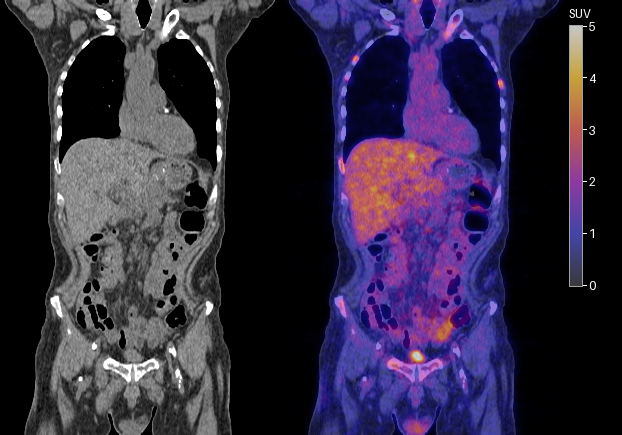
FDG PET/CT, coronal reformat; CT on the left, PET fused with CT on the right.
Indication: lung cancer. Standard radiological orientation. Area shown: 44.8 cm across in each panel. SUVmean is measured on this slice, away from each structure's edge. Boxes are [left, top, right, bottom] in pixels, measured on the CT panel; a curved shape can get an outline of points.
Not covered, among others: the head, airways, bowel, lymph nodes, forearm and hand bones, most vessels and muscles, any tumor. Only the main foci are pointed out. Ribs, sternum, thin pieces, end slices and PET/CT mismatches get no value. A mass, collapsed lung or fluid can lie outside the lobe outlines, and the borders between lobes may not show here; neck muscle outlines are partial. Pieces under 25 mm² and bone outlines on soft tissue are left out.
The plane lies in the middle of the trunk.
Anatomy and uptake:
Urinary bladder: [123, 349, 142, 363]; peak over SUV 5, where the scale ends
Liver: [61, 139, 161, 243]; SUVmean about 2.8
Left lower lobe: [199, 146, 216, 168]
Right lower lobe: [59, 120, 118, 160]; SUVmean about 0.4
Right middle lobe: [62, 92, 121, 123]; SUVmean about 0.4
Left upper lobe: [157, 39, 215, 153]; SUVmean about 0.4
Right upper lobe: [62, 36, 124, 96]; SUVmean about 0.4
Pancreas: [139, 186, 161, 209] and [165, 197, 172, 201]; SUVmean about 2.1
Stomach: [151, 157, 191, 190]; SUVmean about 1.4
Left thyroid lobe: [148, 4, 160, 29]; SUVmean about 1.3
Right thyroid lobe: [126, 2, 141, 33]; SUVmean about 1.7
Myocardium: outline 162,112 179,114 193,127 196,145 186,155 166,153 152,143 148,127 153,129 158,140 171,150 187,150 192,145 192,135 188,127 178,119 160,119 159,114; SUVmean about 1.4
Right atrium: [117, 101, 142, 141]; SUVmean about 1.6
Left ventricle: [148, 116, 191, 149]; SUVmean about 1.7
Right ventricle: [139, 127, 151, 143]; SUVmean about 1.7
Aorta: [126, 58, 154, 121]; SUVmean about 1.8
Left external iliac or femoral artery: [167, 341, 175, 353]
Left femoral artery: [176, 369, 180, 378]
Right external iliac or femoral artery: [93, 339, 100, 348]
Left external iliac or femoral vein: [164, 349, 170, 366]
Right external iliac or femoral vein: [93, 347, 100, 355]
Pulmonary artery: [148, 82, 165, 108]; SUVmean about 1.7
Left iliopsoas: [178, 315, 205, 378]; SUVmean about 1.1
Right iliopsoas: [59, 317, 89, 380]; SUVmean about 1.1
Left pubic bone: [133, 358, 158, 381]; SUVmean about 1.9
Left ilium: [206, 302, 212, 314]
Right pubic bone: [102, 358, 130, 381]; SUVmean about 2.1
Right ilium: [51, 294, 62, 318]
Left clavicle: [160, 9, 178, 36]; SUVmean about 1.6
Right clavicle: [96, 9, 109, 20]; SUVmean about 0.7
Right ribs: [101, 26, 114, 35] and [82, 41, 88, 48] and [68, 56, 74, 65] and [61, 71, 65, 80] and [57, 86, 61, 95] and [57, 105, 61, 117] and [56, 126, 61, 140] and [54, 157, 59, 171] and [57, 193, 62, 201]
Left ribs: [176, 30, 187, 38] and [195, 47, 202, 55] and [207, 62, 212, 70] and [214, 81, 217, 87] and [216, 97, 219, 108] and [216, 120, 220, 132] and [217, 146, 220, 160] and [210, 184, 216, 200]